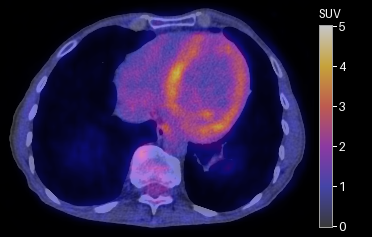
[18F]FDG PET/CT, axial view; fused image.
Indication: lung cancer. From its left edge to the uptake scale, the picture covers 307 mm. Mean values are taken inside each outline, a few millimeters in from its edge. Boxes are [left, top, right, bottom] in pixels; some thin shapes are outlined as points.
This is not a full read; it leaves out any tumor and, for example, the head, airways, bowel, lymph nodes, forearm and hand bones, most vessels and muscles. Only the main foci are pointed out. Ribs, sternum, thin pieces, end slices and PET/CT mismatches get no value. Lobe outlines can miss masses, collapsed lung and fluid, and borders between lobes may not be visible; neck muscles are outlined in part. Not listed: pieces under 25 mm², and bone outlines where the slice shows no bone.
The slice passes through the chest.
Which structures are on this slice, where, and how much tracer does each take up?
| Structure | Location | Uptake |
|---|---|---|
| left lower lobe | [184, 86, 282, 210] | SUVmean about 0.3 |
| right lower lobe | [32, 80, 155, 204] | SUVmean about 0.4 |
| right middle lobe | [44, 28, 152, 91] | SUVmean about 0.3 |
| left upper lobe | [227, 30, 276, 88] | SUVmean about 0.4 |
| myocardium | outline 226,43 239,52 248,67 250,93 239,116 225,129 213,136 189,136 167,116 167,97 198,55 210,47 | SUVmean about 2.3 |
| right atrium | [115, 69, 159, 111] | SUVmean about 1.7 |
| left ventricle | [181, 54, 242, 126] | SUVmean about 1.8 |
| right ventricle | [129, 34, 225, 100] | SUVmean about 1.9 |
| aorta | [163, 134, 186, 156] | SUVmean about 1.4 |
| inferior vena cava | [115, 103, 149, 122] | SUVmean about 1.4 |
| left deep back muscles | [158, 206, 202, 223] | SUVmean about 0.8 |
| right deep back muscles | [112, 206, 148, 222] | SUVmean about 0.8 |
| sternum | [147, 14, 196, 28] | - |
| vertebra | [130, 146, 179, 188] and [140, 195, 171, 211] | SUVmean about 1.4 |
| right ribs | [58, 41, 76, 56] and [37, 77, 46, 91] and [29, 104, 36, 119] and [27, 132, 31, 146] and [29, 157, 34, 173] and [46, 189, 59, 203] and [97, 201, 117, 211] | - |
| left ribs | [271, 58, 282, 77] and [280, 94, 288, 108] and [281, 120, 288, 134] and [278, 146, 283, 159] and [274, 167, 279, 182] and [243, 194, 260, 208] and [194, 204, 214, 216] | - |